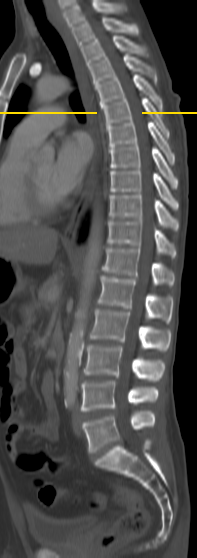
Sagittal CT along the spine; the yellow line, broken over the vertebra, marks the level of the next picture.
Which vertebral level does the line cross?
The line runs through the body of T6.
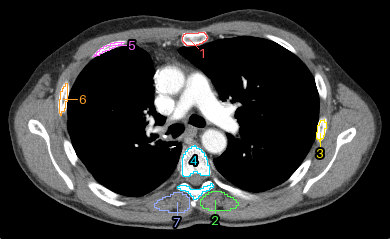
Axial CT, soft-tissue window.
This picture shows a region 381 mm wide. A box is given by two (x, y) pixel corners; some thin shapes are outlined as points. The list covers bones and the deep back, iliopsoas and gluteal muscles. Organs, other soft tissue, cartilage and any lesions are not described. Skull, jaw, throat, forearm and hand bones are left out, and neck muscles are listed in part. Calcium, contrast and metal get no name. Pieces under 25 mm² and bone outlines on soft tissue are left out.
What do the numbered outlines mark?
1: sternum
2: left deep back muscles
3: left 5th rib
4: T6 vertebra
5: right 3rd rib
6: right 4th rib
7: right deep back muscles
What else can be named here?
Left 3rd rib: (268, 35)-(295, 53)
Left 4th rib: (316, 76)-(326, 98)
Left 6th rib: (290, 162)-(309, 185)
Left 7th rib: (213, 178)-(251, 197)
Right 5th rib: (65, 142)-(76, 165)
Right 6th rib: outline (91, 183) (113, 192) (116, 194) (116, 199) (124, 204) (116, 205) (100, 198) (91, 188)
Left scapula: outline (350, 128) (355, 130) (353, 137) (338, 148) (325, 173) (304, 191) (308, 181) (319, 175) (329, 164) (335, 153) (339, 134)
Right scapula: outline (30, 120) (38, 121) (45, 129) (52, 157) (69, 178) (72, 187) (67, 184) (55, 167) (44, 138) (30, 130) (28, 125)